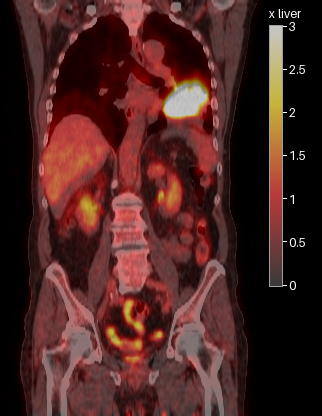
FDG PET/CT, coronal view; fused image.
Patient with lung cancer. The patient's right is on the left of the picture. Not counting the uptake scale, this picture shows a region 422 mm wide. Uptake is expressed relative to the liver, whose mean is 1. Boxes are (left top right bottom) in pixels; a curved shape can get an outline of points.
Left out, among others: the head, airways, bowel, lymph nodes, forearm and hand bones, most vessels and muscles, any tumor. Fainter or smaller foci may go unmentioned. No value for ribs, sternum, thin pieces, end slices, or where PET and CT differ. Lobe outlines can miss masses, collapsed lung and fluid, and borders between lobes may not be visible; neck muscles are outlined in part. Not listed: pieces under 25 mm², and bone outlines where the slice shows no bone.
The plane lies in the middle of the trunk.
[{"structure": "left kidney", "location": "(147 163 182 218)", "uptake": "mean uptake 1.3 times the liver's"}, {"structure": "right kidney", "location": "(76 197 99 234)", "uptake": "mean uptake 1.4 times the liver's"}, {"structure": "liver", "location": "(44 116 109 218)", "uptake": "mean uptake on this slice 1.1 times the whole liver's mean"}, {"structure": "left lower lobe", "location": "(147 113 165 133) and (203 125 212 133) and (160 91 162 96)"}, {"structure": "right lower lobe", "location": "(49 88 126 149) and (117 88 124 96) and (104 84 109 87)", "uptake": "mean uptake 0.5 times the liver's"}, {"structure": "left upper lobe", "location": "(144 13 209 83)", "uptake": "mean uptake 0.3 times the liver's"}, {"structure": "right upper lobe", "location": "(56 16 130 93)", "uptake": "mean uptake 0.3 times the liver's"}, {"structure": "spleen", "location": "(161 125 215 171)", "uptake": "mean uptake 0.8 times the liver's"}, {"structure": "left atrium", "location": "(125 91 147 105)"}, {"structure": "aorta", "location": "(119 113 145 184) and (144 41 163 62)", "uptake": "mean uptake 0.8 times the liver's"}, {"structure": "left iliac artery", "location": "(156 282 164 290) and (166 297 170 306)"}, {"structure": "right iliac artery", "location": "(111 294 113 299)"}, {"structure": "left iliac vein", "location": "(146 278 156 287) and (162 303 168 312)"}, {"structure": "right iliac vein", "location": "outline 108,278 114,278 114,287 112,293 108,294 102,318 98,318 101,303 106,296 106,282"}, {"structure": "portal and splenic vein", "location": "(171 153 176 159)"}, {"structure": "pulmonary artery", "location": "(153 66 168 77)"}, {"structure": "left gluteus medius", "location": "(213 275 231 340)", "uptake": "mean uptake 0.4 times the liver's"}, {"structure": "right gluteus medius", "location": "(33 278 53 349)", "uptake": "mean uptake 0.5 times the liver's"}, {"structure": "left gluteus minimus", "location": "(202 291 219 340)", "uptake": "mean uptake 0.4 times the liver's"}, {"structure": "right gluteus minimus", "location": "(48 288 66 346)", "uptake": "mean uptake 0.5 times the liver's"}, {"structure": "left iliopsoas", "location": "outline 149,222 154,231 154,237 157,238 160,246 163,247 174,266 177,290 180,294 185,288 195,288 199,281 199,275 203,272 200,287 179,309 174,309 172,306 171,300 164,290 164,285 161,284 160,278 155,271 150,255 150,241 147,237", "uptake": "mean uptake 0.4 times the liver's"}, {"structure": "right iliopsoas", "location": "outline 106,219 108,219 110,238 108,274 105,278 102,293 99,294 93,309 86,309 76,299 72,291 81,291 82,294 87,293 89,272 100,246 102,228", "uptake": "mean uptake 0.4 times the liver's"}, {"structure": "left ilium and acetabulum", "location": "outline 211,260 220,263 224,274 218,274 214,278 201,303 198,318 204,328 203,334 184,334 172,347 173,350 179,353 181,359 175,359 174,356 169,359 166,356 166,350 175,313 197,293 204,281 206,269", "uptake": "mean uptake 0.5 times the liver's"}, {"structure": "left inferior pubic (ischiopubic) ramus", "location": "(149 369 157 384)"}, {"structure": "right ilium and acetabulum", "location": "outline 48,266 60,266 64,272 70,293 78,303 81,303 82,307 85,307 91,313 101,353 99,362 97,359 91,362 91,347 82,337 63,337 69,316 65,300 59,288 45,274", "uptake": "mean uptake 0.5 times the liver's"}, {"structure": "right inferior pubic (ischiopubic) ramus", "location": "(110 372 119 384)"}, {"structure": "left clavicle", "location": "(172 3 179 12)"}, {"structure": "right clavicle", "location": "(87 6 94 15)"}, {"structure": "left femur", "location": "(175 332 223 415)", "uptake": "mean uptake 0.2 times the liver's"}, {"structure": "right femur", "location": "(43 335 92 415)", "uptake": "mean uptake 0.3 times the liver's"}, {"structure": "left humerus", "location": "(211 0 233 8)", "uptake": "mean uptake 0.2 times the liver's"}, {"structure": "right humerus", "location": "(34 0 55 15)", "uptake": "mean uptake 0.2 times the liver's"}, {"structure": "vertebrae (parts of 8 levels)", "location": "(104 0 115 2) and (122 0 141 5) and (122 6 142 21) and (125 19 139 33) and (113 194 137 202) and (112 206 143 224) and (111 228 146 246) and (116 250 148 271) and (118 269 145 290)", "uptake": "mean uptake 0.9 times the liver's"}, {"structure": "right ribs", "location": "(116 6 119 12) and (84 16 96 27) and (70 34 76 43) and (59 53 63 62) and (54 69 58 77) and (50 88 55 93) and (46 100 51 108) and (47 113 51 121) and (43 134 47 146) and (40 163 42 174) and (43 197 46 209)"}, {"structure": "left ribs", "location": "(145 6 149 8) and (169 9 183 27) and (193 31 199 40) and (203 47 208 55) and (208 63 212 71) and (210 78 215 87) and (211 100 216 108) and (213 116 218 127) and (213 138 217 149) and (217 163 220 174) and (215 194 219 202)"}]
On PET there is increased uptake at (159 194 162 199), in or next to the left kidney (peak uptake 2.3 times the liver's mean). Increased uptake in or close to the right kidney lies at (85 203 88 209); peak uptake 2.1 times the liver's mean.
Increased uptake in the chest, left of the midline covers (162 78 209 118) (peak above 3 times the liver's mean, the top of the scale).
There is increased uptake outside the named organs at (125 303 130 318), (135 322 140 327) and (158 332 160 337) (brightest of these: peak uptake 2.4 times the liver's mean). Uptake is also increased at (109 328 119 343) (peak uptake 2.6 times the liver's mean).